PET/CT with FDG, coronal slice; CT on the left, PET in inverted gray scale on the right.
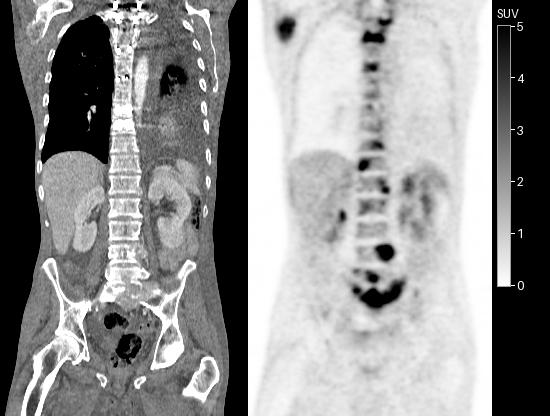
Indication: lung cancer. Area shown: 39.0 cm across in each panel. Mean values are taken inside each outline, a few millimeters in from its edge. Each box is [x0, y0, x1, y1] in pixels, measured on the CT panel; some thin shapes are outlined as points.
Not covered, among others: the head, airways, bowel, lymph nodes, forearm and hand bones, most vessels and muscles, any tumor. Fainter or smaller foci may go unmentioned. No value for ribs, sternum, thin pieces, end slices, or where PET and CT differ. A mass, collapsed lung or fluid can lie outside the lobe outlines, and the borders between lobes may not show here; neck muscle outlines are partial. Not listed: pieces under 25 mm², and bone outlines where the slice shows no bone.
The plane lies in the back part of the trunk.
On this slice:
- Right adrenal gland: [99, 169, 102, 183]
- Left kidney: [147, 167, 190, 244]; SUVmean about 2.1, above the liver
- Right kidney: [73, 186, 103, 252]; SUVmean about 1.7, above the liver
- Liver: [43, 152, 98, 252]; SUVmean about 1.3
- Left lower lobe: [160, 66, 186, 96]
- Right lower lobe: [42, 67, 110, 158]; SUVmean about 0.3, well below the liver
- Right upper lobe: [50, 15, 111, 87]; SUVmean about 0.3, well below the liver
- Spleen: [176, 161, 195, 188]; SUVmean about 1.7, above the liver
- Aorta: [134, 56, 147, 115]; SUVmean about 1.3, similar to the liver
- Left gluteus medius: [183, 272, 217, 353]; SUVmean about 0.5
- Right gluteus medius: [20, 275, 47, 348]; SUVmean about 0.4
- Left gluteus minimus: outline 180,311 187,328 187,333 192,339 194,345 193,349 188,346 181,333 179,325
- Right gluteus minimus: outline 50,292 54,294 59,304 59,319 56,322 54,331 48,334 44,340 35,344 46,320 50,316; SUVmean about 0.4
- Left psoas: outline 142,187 145,189 155,263 152,263 150,259 150,247 144,233 144,210 141,209 142,197 144,196; SUVmean about 0.7
- Left iliacus: [166, 275, 176, 288]
- Right psoas: [85, 201, 106, 284]; SUVmean about 0.6
- Right iliopsoas: [61, 272, 86, 299]; SUVmean about 0.7
- Left ilium and acetabulum: outline 186,260 192,260 195,267 187,275 176,304 176,321 178,322 178,331 181,335 183,348 173,363 168,366 153,368 152,370 150,367 153,361 153,354 155,353 162,327 162,320 156,313 165,294 171,294 179,288 179,272; SUVmean about 0.8
- Left inferior pubic (ischiopubic) ramus and ischium: [134, 377, 145, 389]
- Right ilium and acetabulum: outline 46,259 54,260 63,293 72,302 82,302 83,300 85,304 86,302 86,310 82,317 82,331 88,352 88,361 83,359 78,361 76,359 83,350 78,348 70,338 57,336 56,330 60,321 61,309 55,289 48,275 41,267; SUVmean about 0.8
- Right inferior pubic (ischiopubic) ramus: [97, 373, 106, 387]
- Sacrum: [99, 283, 163, 312]; SUVmean about 1.0 away from the foci
- Left femur: [182, 356, 218, 402] and [174, 352, 180, 359]; SUVmean about 0.3
- Right femur: [21, 335, 78, 415]; SUVmean about 0.4
- Right humerus: [33, 0, 46, 6]
- Left scapula: outline 186,2 195,9 200,9 202,6 208,7 208,23 211,32 211,42 213,43 212,46 214,49 215,58 215,74 217,79 216,91 213,91 213,86 215,85 216,81 214,74 214,54 210,42 210,34 207,24 201,16 198,16 197,14 193,14 191,16 190,14 188,14; SUVmean about 0.6
- Right scapula: [34, 0, 71, 36]; SUVmean about 0.8
- Vertebrae (parts of 14 levels): [113, 30, 135, 44] and [115, 45, 132, 57] and [115, 58, 131, 72] and [116, 73, 130, 87] and [113, 88, 129, 100] and [114, 105, 130, 115] and [111, 120, 134, 134] and [111, 137, 138, 153] and [109, 156, 140, 171] and [109, 176, 140, 194] and [108, 199, 141, 216] and [108, 221, 140, 239] and [108, 244, 145, 263] and [105, 266, 148, 284]; SUVmean about 2.0 outside the foci
- Right ribs: [96, 13, 107, 20] and [57, 24, 68, 38] and [110, 28, 113, 35] and [48, 49, 53, 61] and [45, 73, 50, 81] and [43, 96, 47, 106] and [43, 116, 49, 126] and [39, 135, 44, 149] and [37, 161, 41, 173] and [38, 186, 42, 200] and [45, 221, 47, 226]
- Left ribs: [146, 13, 157, 21] and [183, 21, 192, 31] and [193, 39, 200, 50] and [134, 41, 137, 46] and [198, 58, 203, 70] and [200, 79, 204, 91] and [201, 101, 206, 115] and [204, 120, 208, 134] and [205, 150, 209, 164] and [205, 176, 209, 188] and [203, 206, 206, 216]
Increased uptake in or close to the right kidney lies at [92, 212, 96, 218]; peak over SUV 5, where the scale ends.
A focus of increased uptake lies in the spine, at [128, 245, 145, 259]; peak over SUV 5, where the scale ends. An area of increased uptake lies at the edge of the sacrum, covering [112, 283, 154, 306]; peak over SUV 5, where the scale ends. There is a focus of increased uptake in the spine (peak over SUV 5, where the scale ends), at [111, 159, 119, 170]. There is a focus of increased uptake at the edge of the spine (peak over SUV 5, where the scale ends), at [113, 9, 144, 42]. Focal uptake in the spine, at [119, 272, 129, 282]: peak over SUV 5, where the scale ends. There is a focus of increased uptake in the spine (peak over SUV 5, where the scale ends), at [134, 187, 139, 192]. At the edge of a vertebra, degenerative change or muscle can take up FDG; infection, inflammation or a tumor can look the same.